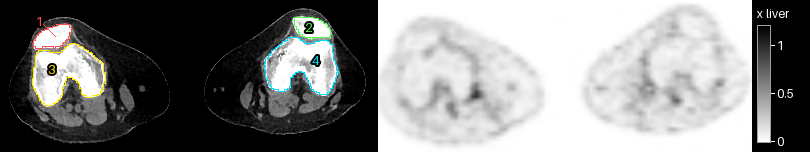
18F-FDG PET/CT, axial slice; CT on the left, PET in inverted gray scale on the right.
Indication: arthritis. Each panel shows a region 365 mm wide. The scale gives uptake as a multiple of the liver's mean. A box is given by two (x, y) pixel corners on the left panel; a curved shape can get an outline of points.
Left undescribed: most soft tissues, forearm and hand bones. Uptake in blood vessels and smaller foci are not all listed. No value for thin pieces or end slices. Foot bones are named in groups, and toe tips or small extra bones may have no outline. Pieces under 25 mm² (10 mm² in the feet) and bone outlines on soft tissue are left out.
At or near the knees.
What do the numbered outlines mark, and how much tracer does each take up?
1: right kneecap, about 0.1 x liver
2: left kneecap, about 0.1 x liver
3: right femur, about 0.2 x liver outside the focus
4: left femur, about 0.1 x liver
There is a focus of increased uptake at the edge of the right femur (up to 1.0 x liver), at (94, 91)-(100, 97). A blood vessel, other physiologic uptake, inflammation or a lesion can look like this.